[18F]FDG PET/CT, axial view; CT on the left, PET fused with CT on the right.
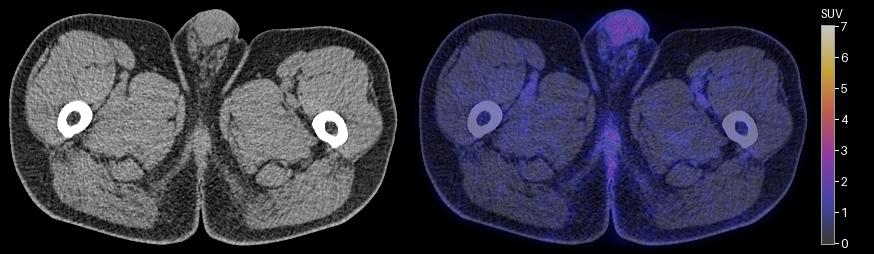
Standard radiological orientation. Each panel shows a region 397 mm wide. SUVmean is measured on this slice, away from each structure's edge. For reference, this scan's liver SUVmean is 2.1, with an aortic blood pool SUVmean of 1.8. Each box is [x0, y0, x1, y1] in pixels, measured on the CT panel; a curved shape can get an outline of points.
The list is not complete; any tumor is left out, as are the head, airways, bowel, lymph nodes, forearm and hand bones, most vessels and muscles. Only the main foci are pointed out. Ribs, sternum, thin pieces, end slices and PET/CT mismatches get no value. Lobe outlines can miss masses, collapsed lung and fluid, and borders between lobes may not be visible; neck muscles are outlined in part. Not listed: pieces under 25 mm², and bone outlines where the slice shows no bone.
Upper thighs.
The left gluteus maximus is at [255, 158, 349, 222], SUVmean 0.5. Right gluteus maximus [55, 152, 151, 223]: SUVmean 0.5. Left femur [313, 110, 347, 147]: SUVmean 0.8. Right femur [57, 101, 91, 137]: SUVmean 0.8.